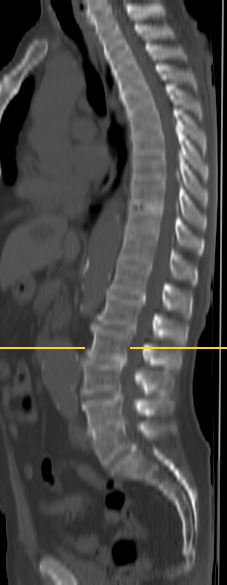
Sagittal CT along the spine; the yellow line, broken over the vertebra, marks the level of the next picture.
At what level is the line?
Level: L2.
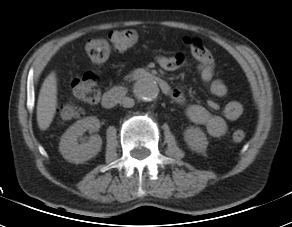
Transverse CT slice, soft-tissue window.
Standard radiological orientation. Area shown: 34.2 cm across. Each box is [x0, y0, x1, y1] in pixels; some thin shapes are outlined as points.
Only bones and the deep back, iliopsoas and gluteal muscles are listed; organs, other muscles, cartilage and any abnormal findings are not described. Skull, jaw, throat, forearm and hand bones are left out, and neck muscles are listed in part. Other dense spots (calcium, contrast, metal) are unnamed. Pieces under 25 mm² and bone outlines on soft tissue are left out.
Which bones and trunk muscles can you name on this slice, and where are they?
Part of L1 at [128, 165, 134, 174]. L2 vertebra: outline 144,116 156,127 158,152 171,161 158,163 155,173 154,166 146,162 142,166 140,180 138,168 134,164 102,171 102,168 123,155 123,124 133,117. The left 11th rib is at [243, 145, 247, 150]. The right 10th rib is at [27, 95, 33, 108]. Right 11th rib at [39, 147, 46, 156]. Left deep back muscles at [147, 166, 202, 198]. Right deep back muscles at [83, 173, 136, 200]. The left psoas is at [163, 127, 181, 156]. Right psoas at [106, 128, 116, 159].